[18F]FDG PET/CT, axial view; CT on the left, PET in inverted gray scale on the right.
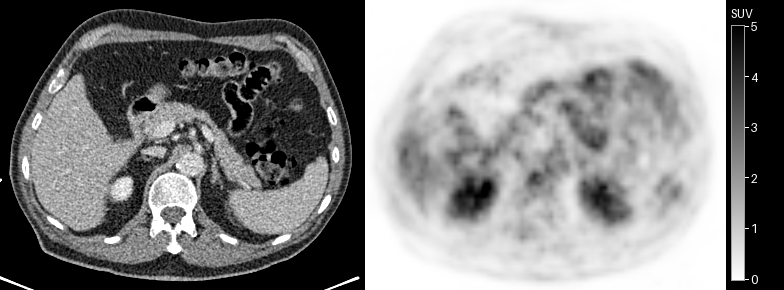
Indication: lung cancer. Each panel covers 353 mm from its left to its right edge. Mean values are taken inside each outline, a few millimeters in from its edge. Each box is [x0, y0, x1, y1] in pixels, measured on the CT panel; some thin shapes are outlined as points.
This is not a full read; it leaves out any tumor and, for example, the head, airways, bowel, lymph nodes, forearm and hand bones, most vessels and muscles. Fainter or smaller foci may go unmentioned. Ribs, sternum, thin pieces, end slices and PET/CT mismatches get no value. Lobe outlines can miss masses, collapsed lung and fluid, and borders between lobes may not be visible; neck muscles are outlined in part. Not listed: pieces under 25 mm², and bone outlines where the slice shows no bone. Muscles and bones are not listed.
Abdominal level.
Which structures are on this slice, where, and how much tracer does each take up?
Structures:
- Left adrenal gland: [210, 157, 220, 182]
- Right kidney: [109, 176, 133, 201]; SUVmean 4.9
- Liver: [30, 74, 136, 230]; SUVmean 2.0
- Pancreas: outline 166,102 179,102 208,114 242,157 243,164 253,168 260,184 257,187 241,184 226,175 215,153 214,133 208,122 197,118 180,122 166,119 154,128 154,136 149,136 144,130 144,122 160,103; SUVmean 1.8
- Spleen: [230, 157, 328, 233]; SUVmean 1.4 away from the focus
- Stomach: [146, 85, 166, 102]
- Aorta: [177, 151, 203, 175]; SUVmean 2.3
- Inferior vena cava: [141, 146, 165, 156]
- Portal and splenic vein: [154, 120, 176, 136] and [200, 125, 213, 141]
Increased uptake in or close to the right kidney lies at [91, 179, 127, 210]; peak above SUV 5, the top of the scale.
There is a focus of increased uptake over the spleen (peak SUV 4.7 in this picture), at [226, 185, 245, 213].